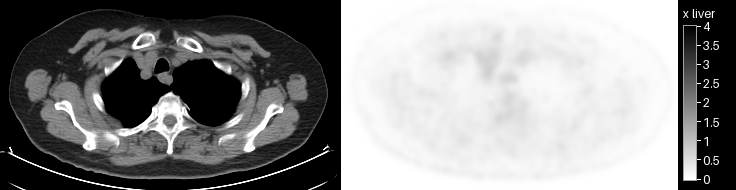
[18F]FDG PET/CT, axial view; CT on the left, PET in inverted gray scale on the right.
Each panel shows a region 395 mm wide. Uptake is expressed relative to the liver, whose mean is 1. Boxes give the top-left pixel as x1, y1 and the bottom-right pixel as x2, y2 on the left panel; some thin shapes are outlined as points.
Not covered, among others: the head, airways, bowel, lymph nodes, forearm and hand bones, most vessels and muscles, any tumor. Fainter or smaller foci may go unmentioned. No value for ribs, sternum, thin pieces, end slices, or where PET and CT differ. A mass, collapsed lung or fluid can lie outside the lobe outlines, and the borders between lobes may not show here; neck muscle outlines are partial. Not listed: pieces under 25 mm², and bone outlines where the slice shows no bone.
The slice passes through the thoracic inlet.
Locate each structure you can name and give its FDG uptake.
Left upper lobe x1=171 y1=61 x2=239 y2=125: mean uptake 0.1 times the liver's. Right upper lobe x1=102 y1=59 x2=169 y2=126: mean uptake 0.2 times the liver's. Left deep back muscles x1=175 y1=130 x2=199 y2=150: mean uptake 0.3 times the liver's. Right deep back muscles x1=139 y1=131 x2=165 y2=152: mean uptake 0.3 times the liver's. Left clavicle at x1=182 y1=39 x2=203 y2=52. The right clavicle is at x1=131 y1=34 x2=153 y2=48. Left scapula: outline 273,102 280,103 283,109 269,118 265,128 255,138 253,149 245,149 247,139 243,134 226,137 253,127. The right scapula is at outline 63,99 71,103 82,125 105,129 115,139 101,133 93,148 85,148 85,137 69,113 55,106 57,101. Vertebrae (parts of two levels): x1=156 y1=93 x2=180 y2=110 and outline 160,111 179,111 182,118 193,125 175,135 170,153 167,152 168,140 163,134 154,129 143,131 157,119. Right ribs at x1=105 y1=60 x2=120 y2=75 and x1=94 y1=94 x2=103 y2=111 and outline 155,107 157,110 155,117 142,129 127,135 120,134 119,131 121,129 132,128 142,123 151,115. Left ribs: x1=213 y1=59 x2=230 y2=73 and x1=241 y1=82 x2=248 y2=98 and x1=182 y1=108 x2=189 y2=117 and x1=225 y1=116 x2=240 y2=127.